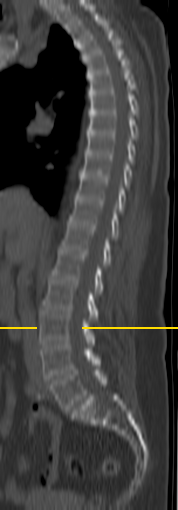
The yellow line on this side view shows where the following axial slice lies.
The line runs through the body of L3.
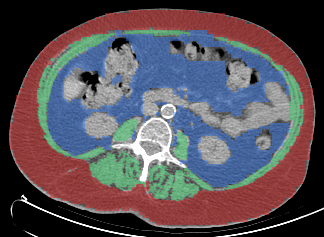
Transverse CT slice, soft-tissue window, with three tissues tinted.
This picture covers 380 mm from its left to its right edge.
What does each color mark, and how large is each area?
Green: skeletal muscle, 89 cm²
Blue: visceral fat, 210 cm²
Red: subcutaneous fat, 246 cm²